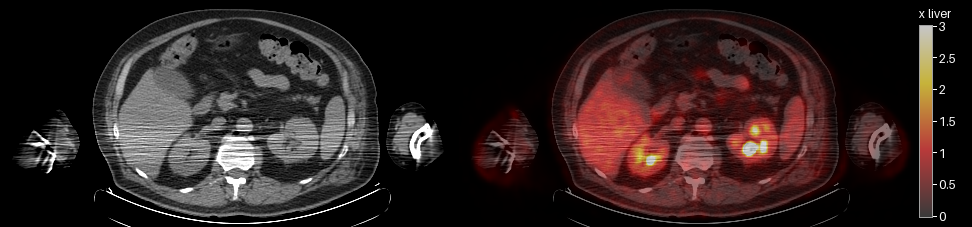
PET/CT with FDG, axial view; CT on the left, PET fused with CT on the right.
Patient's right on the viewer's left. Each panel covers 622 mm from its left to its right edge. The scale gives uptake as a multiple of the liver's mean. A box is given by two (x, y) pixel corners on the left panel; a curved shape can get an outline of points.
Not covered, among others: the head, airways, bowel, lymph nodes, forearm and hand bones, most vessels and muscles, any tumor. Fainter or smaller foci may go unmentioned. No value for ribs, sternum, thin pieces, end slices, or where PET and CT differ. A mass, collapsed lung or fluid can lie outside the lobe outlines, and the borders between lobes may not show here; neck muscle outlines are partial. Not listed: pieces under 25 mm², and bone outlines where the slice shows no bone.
Abdominal level.
Anatomy and uptake:
- Gallbladder: (155, 65)-(194, 98); mean uptake 0.5 times the liver's
- Left kidney: (267, 118)-(317, 162); mean uptake 1.7 times the liver's
- Right kidney: (169, 136)-(209, 175); mean uptake 1.7 times the liver's
- Liver: (118, 68)-(193, 177); mean uptake on this slice 1.0 times the whole liver's mean
- Pancreas: (217, 92)-(235, 110) and (286, 94)-(319, 105); mean uptake 0.6 times the liver's
- Spleen: (320, 96)-(344, 160); mean uptake 0.8 times the liver's
- Stomach: (213, 34)-(242, 50)
- Aorta: (236, 118)-(252, 130); mean uptake 0.8 times the liver's
- Inferior vena cava: (212, 117)-(225, 125)
- Left deep back muscles: (240, 182)-(292, 204); mean uptake 0.4 times the liver's
- Right deep back muscles: (185, 185)-(231, 204); mean uptake 0.4 times the liver's
- Right psoas: (212, 163)-(218, 173)
- Left humerus: (410, 125)-(431, 157); mean uptake 0.3 times the liver's
- Vertebrae (parts of two levels): (229, 137)-(245, 140) and (217, 145)-(252, 170) and (227, 178)-(244, 199); mean uptake 0.7 times the liver's
- Right ribs: (114, 125)-(117, 138) and (136, 169)-(146, 177) and (181, 188)-(192, 192)
- Left ribs: (339, 146)-(347, 158) and (300, 178)-(310, 183)
Increased uptake in or close to the left kidney lies at (283, 140)-(307, 156) and (292, 126)-(299, 134); highest among them: peak above 3 times the liver's mean, the top of the scale. Increased uptake in or close to the right kidney lies at (179, 151)-(182, 161) and (187, 155)-(199, 165); brightest of these: peak above 3 times the liver's mean, the top of the scale.